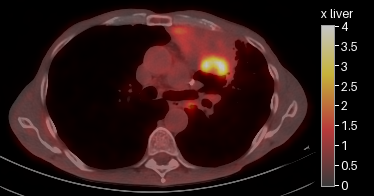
[18F]FDG PET/CT, axial view; PET fused with CT.
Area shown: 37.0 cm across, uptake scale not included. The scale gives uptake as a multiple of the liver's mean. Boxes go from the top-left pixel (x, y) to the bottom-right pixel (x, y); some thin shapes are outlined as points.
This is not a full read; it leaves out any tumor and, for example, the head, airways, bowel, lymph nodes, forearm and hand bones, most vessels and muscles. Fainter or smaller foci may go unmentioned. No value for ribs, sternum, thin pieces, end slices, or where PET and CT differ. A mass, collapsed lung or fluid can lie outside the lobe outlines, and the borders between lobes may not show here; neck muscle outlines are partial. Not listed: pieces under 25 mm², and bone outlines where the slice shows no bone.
Chest.
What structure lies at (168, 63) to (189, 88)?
Pulmonary artery, mean uptake 0.8 times the liver's.
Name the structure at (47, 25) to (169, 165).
Right upper lobe, mean uptake 0.1 times the liver's.
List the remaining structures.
Right deep back muscles: (132, 170) to (158, 183); mean uptake 0.5 times the liver's
Vertebrae (parts of two levels): (148, 128) to (176, 155) and (169, 160) to (175, 163) and (145, 162) to (178, 176); mean uptake 0.7 times the liver's
Right ribs: (53, 38) to (69, 54) and (41, 79) to (47, 100) and (47, 119) to (56, 137) and (67, 151) to (90, 170) and (138, 154) to (148, 165)
Right lower lobe: outline (156, 100) (164, 100) (167, 109) (148, 133) (142, 155) (127, 165) (97, 167) (119, 158) (140, 119) (147, 112) (149, 102); mean uptake 0.2 times the liver's
Left deep back muscles: (167, 170) to (195, 183); mean uptake 0.5 times the liver's
Left lower lobe: (176, 88) to (272, 165); mean uptake 0.2 times the liver's
Aorta: (145, 46) to (170, 72) and (165, 109) to (188, 132); mean uptake 0.8 times the liver's
Left ribs: (248, 39) to (264, 51) and (269, 66) to (277, 80) and (270, 95) to (277, 112) and (248, 127) to (266, 154) and (176, 152) to (195, 169)
Left scapula: (264, 102) to (297, 137)
Left upper lobe: (232, 45) to (273, 89) and (194, 72) to (226, 93)
Sternum: (146, 15) to (171, 26)
Right scapula: outline (21, 117) (28, 119) (37, 129) (39, 136) (50, 146) (56, 147) (60, 152) (52, 151) (47, 147) (40, 140) (33, 128) (22, 126) (19, 122) (19, 118)
There is a focus of increased uptake in the chest, left of the midline, next to the left upper lobe (peak above 4 times the liver's mean, the top of the scale), at (199, 53) to (231, 78). A focus of increased uptake lies in the chest, left of the midline, at (186, 101) to (194, 110); peak uptake 1.9 times the liver's mean. A focus of increased uptake lies in the chest, left of the midline, at (173, 27) to (188, 42); peak uptake 1.8 times the liver's mean.